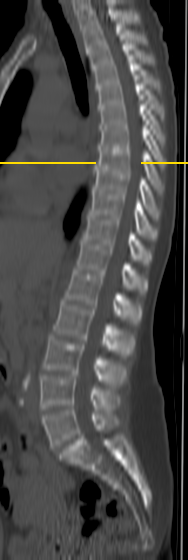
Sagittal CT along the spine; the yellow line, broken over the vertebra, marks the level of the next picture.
Level: T8.
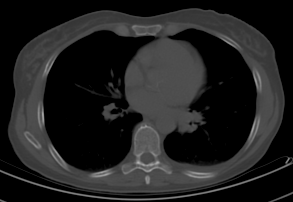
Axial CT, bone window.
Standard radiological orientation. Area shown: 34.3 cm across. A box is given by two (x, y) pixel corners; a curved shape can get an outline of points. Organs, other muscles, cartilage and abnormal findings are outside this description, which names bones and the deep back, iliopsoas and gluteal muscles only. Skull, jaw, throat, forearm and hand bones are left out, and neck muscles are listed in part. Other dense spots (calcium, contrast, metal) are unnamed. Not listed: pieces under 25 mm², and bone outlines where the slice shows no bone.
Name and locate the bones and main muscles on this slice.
Structures:
Part of T7: (145, 176)-(149, 183)
T8: (122, 126)-(171, 173)
Left rib 5: (220, 35)-(241, 50)
Left rib 6: (253, 70)-(261, 93)
Left rib 7: (246, 117)-(259, 148)
Left rib 8: (183, 171)-(214, 177)
Right rib 5: (42, 56)-(55, 77)
Right rib 6: (38, 104)-(44, 130)
Right rib 7: (49, 145)-(68, 170)
Right rib 8: (91, 170)-(113, 176)
Sternum: (132, 25)-(161, 34)
Right scapula: (24, 131)-(41, 148)
Left paraspinal muscles: (151, 171)-(183, 184)
Right paraspinal muscles: (113, 171)-(143, 184)